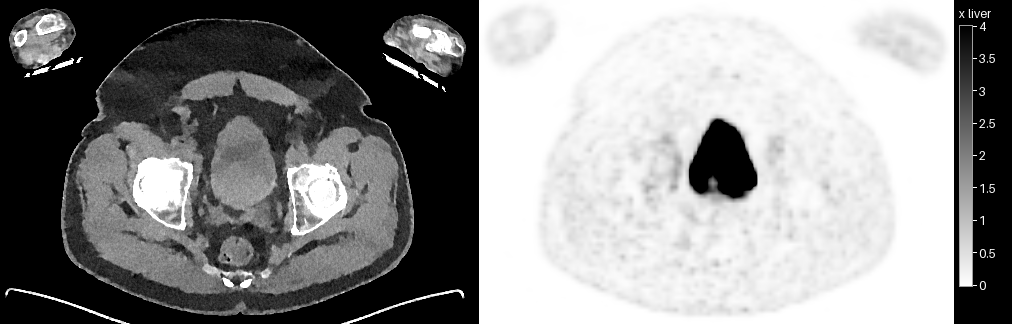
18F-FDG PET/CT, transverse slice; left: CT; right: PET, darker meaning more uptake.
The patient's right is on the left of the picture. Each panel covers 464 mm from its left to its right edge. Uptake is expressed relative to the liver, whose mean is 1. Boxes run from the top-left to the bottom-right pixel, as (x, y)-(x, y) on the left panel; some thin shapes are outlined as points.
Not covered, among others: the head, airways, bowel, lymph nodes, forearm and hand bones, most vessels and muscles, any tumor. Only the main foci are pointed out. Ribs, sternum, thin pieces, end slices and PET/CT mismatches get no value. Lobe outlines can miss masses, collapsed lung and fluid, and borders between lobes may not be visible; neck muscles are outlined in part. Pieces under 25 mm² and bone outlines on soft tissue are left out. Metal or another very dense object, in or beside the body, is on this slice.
The slice passes through the pelvis.
Urinary bladder (212, 117)-(277, 208): peak over 4 x liver, where the scale ends. Left external iliac or femoral artery: (298, 144)-(307, 154). Right external iliac or femoral artery: (171, 138)-(179, 146). Left external iliac or femoral vein at (284, 148)-(299, 166). The right external iliac or femoral vein is at (180, 142)-(194, 160). Left gluteus maximus outline (391, 218) (393, 229) (387, 246) (365, 263) (291, 291) (264, 288) (264, 282) (298, 256) (345, 241): mean uptake 0.3 times the liver's. The right gluteus maximus is at outline (91, 215) (123, 235) (160, 245) (193, 262) (210, 279) (210, 289) (186, 291) (104, 257) (87, 232), mean uptake 0.3 times the liver's. Left gluteus medius, (345, 155)-(393, 232), mean uptake 0.3 times the liver's. Right gluteus medius, (78, 156)-(133, 229), mean uptake 0.4 times the liver's. Left gluteus minimus outline (358, 156) (365, 159) (364, 184) (359, 200) (339, 223) (323, 231) (348, 200): mean uptake 0.3 times the liver's. Right gluteus minimus at outline (118, 167) (134, 200) (150, 218) (138, 215) (118, 194) (114, 186). Left iliopsoas, (304, 132)-(347, 163), mean uptake 0.3 times the liver's. Right iliopsoas, (131, 130)-(177, 157), mean uptake 0.3 times the liver's. Left ilium and acetabulum (287, 164)-(346, 236): mean uptake 0.3 times the liver's. The right ilium and acetabulum are at (133, 158)-(192, 229), mean uptake 0.4 times the liver's. Sacrum at (221, 272)-(252, 288) and (204, 266)-(217, 274) and (261, 270)-(269, 277). The left femur is at (308, 178)-(338, 206). Right femur at (141, 170)-(171, 200).